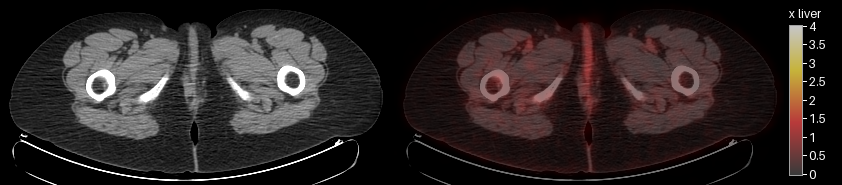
FDG PET/CT, axial slice; CT on the left, PET fused with CT on the right.
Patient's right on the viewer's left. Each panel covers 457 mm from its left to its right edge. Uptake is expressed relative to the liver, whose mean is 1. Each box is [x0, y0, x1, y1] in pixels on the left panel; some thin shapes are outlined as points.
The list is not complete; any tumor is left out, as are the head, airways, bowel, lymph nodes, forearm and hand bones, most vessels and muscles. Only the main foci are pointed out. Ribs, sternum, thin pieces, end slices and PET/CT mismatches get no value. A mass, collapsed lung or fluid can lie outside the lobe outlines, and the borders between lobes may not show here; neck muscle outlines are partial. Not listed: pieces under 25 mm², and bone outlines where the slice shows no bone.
The slice passes through the pelvis.
Left gluteus maximus [233, 99, 314, 133]: mean uptake 0.3 times the liver's. The right gluteus maximus is at [77, 107, 156, 137], mean uptake 0.3 times the liver's. Left inferior pubic (ischiopubic) ramus and ischium at [227, 78, 249, 99]. The right inferior pubic (ischiopubic) ramus and ischium are at outline 166,75 167,79 157,95 149,101 140,102 139,97 153,88. Left femur, [277, 65, 305, 95], mean uptake 0.4 times the liver's. Right femur [86, 69, 115, 100]: mean uptake 0.5 times the liver's.